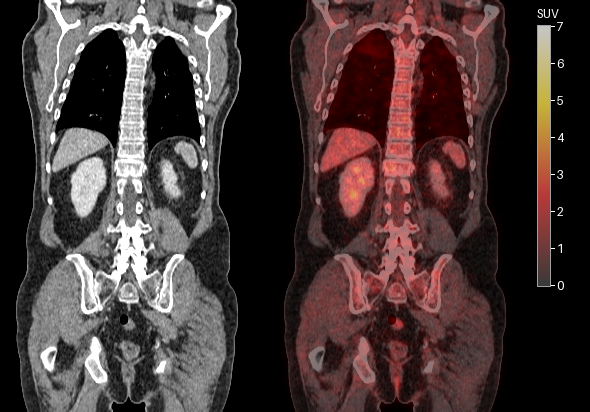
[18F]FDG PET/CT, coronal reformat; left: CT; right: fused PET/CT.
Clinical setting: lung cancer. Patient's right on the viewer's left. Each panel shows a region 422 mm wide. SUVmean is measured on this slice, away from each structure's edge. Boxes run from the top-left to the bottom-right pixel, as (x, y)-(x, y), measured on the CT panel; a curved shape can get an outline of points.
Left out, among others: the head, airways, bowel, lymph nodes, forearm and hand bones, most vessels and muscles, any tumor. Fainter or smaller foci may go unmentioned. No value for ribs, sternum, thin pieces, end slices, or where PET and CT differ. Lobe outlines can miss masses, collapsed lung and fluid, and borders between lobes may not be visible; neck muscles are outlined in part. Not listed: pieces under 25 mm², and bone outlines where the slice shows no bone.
The plane lies in the back part of the trunk.
Anatomy and uptake:
Left kidney: (160, 159)-(180, 198)
Right kidney: (70, 155)-(104, 216); SUVmean 2.3, similar to the liver
Liver: (51, 129)-(107, 171); SUVmean 2.1
Left lower lobe: (148, 51)-(200, 147); SUVmean 0.8, well below the liver
Right lower lobe: (56, 60)-(125, 145); SUVmean 0.8, well below the liver
Left upper lobe: (157, 37)-(184, 57)
Right upper lobe: (77, 30)-(124, 65); SUVmean 1.2, below the liver
Spleen: (173, 142)-(197, 168); SUVmean 1.8, similar to the liver
Left deep back muscles: (146, 0)-(161, 23); SUVmean 1.3
Right deep back muscles: (119, 0)-(136, 21); SUVmean 1.1
Left gluteus maximus: (180, 303)-(223, 411); SUVmean 0.6
Right gluteus maximus: (35, 365)-(67, 411) and (32, 316)-(41, 334) and (34, 341)-(36, 347); SUVmean 0.5
Left gluteus medius: (173, 260)-(198, 321); SUVmean 0.8
Right gluteus medius: (35, 260)-(78, 342); SUVmean 0.9
Right psoas: (102, 182)-(113, 224)
Left ilium: (157, 255)-(183, 312); SUVmean 1.5
Left ischium: (154, 360)-(165, 374)
Left hip bone: (154, 343)-(158, 347)
Right ilium: (65, 253)-(97, 314); SUVmean 1.5
Right hip bone: (85, 337)-(106, 383); SUVmean 1.1
Sacrum: (93, 272)-(119, 308) and (137, 270)-(161, 308) and (118, 283)-(137, 302); SUVmean 1.4
Left clavicle: (198, 0)-(211, 6)
Right clavicle: (66, 0)-(72, 3)
Right femur: (41, 346)-(54, 372); SUVmean 0.2
Left scapula: outline (217, 6) (226, 6) (228, 7) (229, 12) (226, 18) (224, 18) (218, 24) (207, 39) (207, 46) (209, 51) (209, 93) (208, 98) (205, 98) (205, 94) (209, 89) (205, 78) (207, 72) (208, 51) (205, 44) (205, 37) (196, 33) (194, 28) (195, 26) (197, 26) (201, 32) (206, 32) (216, 18); SUVmean 0.7
Right scapula: outline (45, 0) (59, 0) (59, 12) (63, 20) (68, 24) (78, 21) (77, 25) (75, 27) (72, 27) (71, 29) (68, 29) (59, 41) (58, 65) (55, 71) (56, 85) (52, 96) (50, 111) (48, 111) (46, 105) (54, 87) (54, 71) (57, 63) (57, 45) (62, 30) (60, 24) (55, 18) (53, 11) (46, 5); SUVmean 0.9
Vertebrae (parts of 18 levels): (140, 0)-(143, 3) and (138, 6)-(144, 12) and (130, 15)-(147, 25) and (120, 22)-(135, 33) and (143, 26)-(158, 33) and (128, 39)-(147, 53) and (127, 54)-(145, 68) and (126, 69)-(144, 83) and (124, 82)-(142, 95) and (122, 97)-(141, 109) and (120, 110)-(142, 124) and (119, 125)-(143, 139) and (117, 142)-(143, 156) and (115, 159)-(142, 175) and (117, 178)-(125, 194) and (132, 180)-(140, 192) and (117, 202)-(122, 212) and (136, 202)-(141, 212) and outline (138, 217) (140, 222) (143, 225) (148, 225) (150, 229) (144, 233) (140, 232) (137, 236) (136, 246) (132, 236) (129, 235) (127, 246) (124, 248) (122, 232) (108, 231) (107, 228) (109, 225) (116, 227) (120, 219) (123, 219) (123, 224) (126, 227) (134, 227) and outline (119, 238) (122, 238) (124, 251) (128, 247) (136, 249) (138, 238) (141, 238) (145, 249) (148, 248) (150, 243) (153, 246) (145, 254) (142, 250) (139, 251) (137, 263) (135, 263) (131, 254) (126, 257) (125, 263) (123, 263) (121, 249) (114, 250) and (110, 253)-(127, 272) and (131, 257)-(146, 272); SUVmean 2.2
Right ribs: outline (110, 22) (119, 24) (119, 29) (105, 27) (104, 29) (95, 31) (89, 35) (89, 32) (95, 26) (104, 26) and (123, 37)-(128, 46) and (76, 43)-(83, 53) and (68, 64)-(74, 74) and (63, 79)-(68, 87) and (59, 94)-(64, 102) and (54, 109)-(59, 119) and (51, 133)-(53, 143) and (46, 163)-(48, 171) and (48, 199)-(50, 203)
Left ribs: outline (160, 28) (165, 28) (173, 34) (184, 37) (186, 44) (182, 40) (179, 40) (174, 36) (163, 35) (162, 33) (159, 33) (158, 30) and (148, 39)-(154, 48) and (148, 52)-(150, 57) and (188, 56)-(196, 66) and (193, 75)-(198, 83) and (196, 90)-(200, 96) and (196, 101)-(201, 109) and (199, 116)-(203, 126) and (199, 137)-(204, 147) and (202, 159)-(206, 169) and (201, 191)-(204, 198)